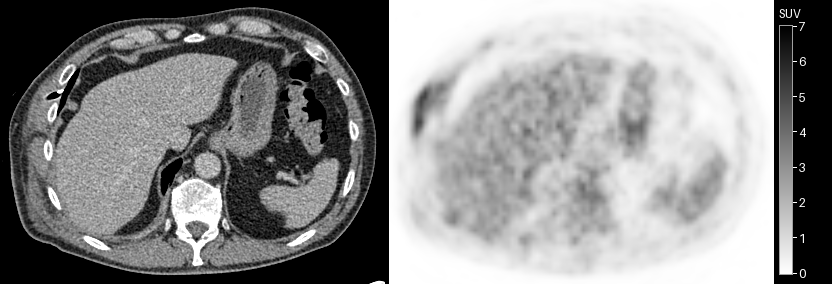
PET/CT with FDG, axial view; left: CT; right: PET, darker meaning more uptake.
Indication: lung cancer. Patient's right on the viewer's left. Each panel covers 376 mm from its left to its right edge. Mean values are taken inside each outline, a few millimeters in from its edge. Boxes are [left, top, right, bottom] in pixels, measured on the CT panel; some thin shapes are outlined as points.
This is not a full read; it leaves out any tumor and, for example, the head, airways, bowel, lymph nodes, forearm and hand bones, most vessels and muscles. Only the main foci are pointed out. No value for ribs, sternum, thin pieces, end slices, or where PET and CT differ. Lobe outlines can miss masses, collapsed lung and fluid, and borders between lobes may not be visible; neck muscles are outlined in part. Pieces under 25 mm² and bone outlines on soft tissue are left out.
Lower chest and upper abdomen.
Structures:
Liver: [56, 53, 238, 233]; SUVmean about 2.4
Right lower lobe: [161, 159, 181, 192]
Right middle lobe: [65, 84, 72, 93]
Spleen: [259, 159, 338, 229]; SUVmean about 2.5, similar to the liver
Stomach: [210, 64, 277, 156]; SUVmean about 2.3; within 1 cm of its outline or inside it: peak SUV 4.3 in this picture
Aorta: [194, 153, 220, 178]; SUVmean about 2.2, similar to the liver
Inferior vena cava: [164, 139, 175, 147]
Portal and splenic vein: [278, 171, 297, 183]
Left deep back muscles: [204, 242, 270, 264]; SUVmean about 0.8
Right deep back muscles: [125, 242, 192, 263]; SUVmean about 0.9
Sternum: [187, 32, 202, 41]
Vertebrae (parts of two levels): [171, 179, 221, 236] and [179, 237, 213, 264]
Right ribs: [59, 65, 73, 84] and [48, 104, 56, 121] and [45, 142, 52, 159] and [48, 188, 60, 209] and [85, 237, 109, 249]
Left ribs: [306, 43, 332, 61] and [338, 79, 347, 95] and [350, 122, 357, 139] and [344, 171, 354, 195] and [222, 220, 227, 227] and [287, 231, 314, 246]
There is a focus of increased uptake in the lower chest or upper abdomen, right of the midline (peak SUV 5.2 in this picture), at [26, 90, 39, 130].